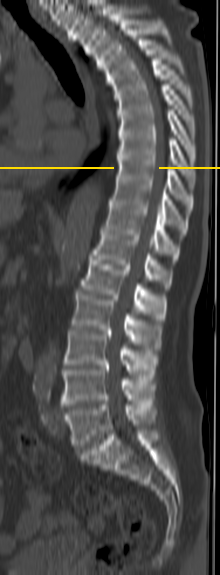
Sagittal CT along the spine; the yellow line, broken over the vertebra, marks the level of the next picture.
Level: T9.
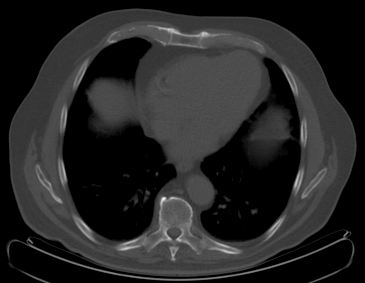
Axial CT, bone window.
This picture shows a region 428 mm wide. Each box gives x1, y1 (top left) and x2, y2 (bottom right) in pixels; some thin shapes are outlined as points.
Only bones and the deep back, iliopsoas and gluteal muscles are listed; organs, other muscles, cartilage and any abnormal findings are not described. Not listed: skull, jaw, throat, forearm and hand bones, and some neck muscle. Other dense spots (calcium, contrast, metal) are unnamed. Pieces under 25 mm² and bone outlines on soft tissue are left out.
| Structure | Location |
|---|---|
| part of T8 | x1=169 y1=246 x2=177 y2=259 |
| T9 vertebra | x1=145 y1=197 x2=201 y2=253 |
| left 5th rib | x1=282 y1=65 x2=298 y2=97 |
| left 6th rib | x1=301 y1=120 x2=306 y2=147 |
| left 7th rib | x1=293 y1=168 x2=303 y2=195 |
| left 8th rib | x1=263 y1=216 x2=284 y2=241 |
| left 9th rib | x1=203 y1=238 x2=240 y2=253 |
| right 5th rib | x1=73 y1=61 x2=86 y2=90 |
| right 6th rib | x1=60 y1=105 x2=65 y2=134 |
| right 7th rib | x1=59 y1=160 x2=66 y2=188 |
| right 8th rib | x1=74 y1=216 x2=97 y2=242 |
| right 9th rib | x1=117 y1=236 x2=146 y2=250 |
| sternum | x1=167 y1=31 x2=201 y2=47 |
| left scapula | outline 322,169 326,170 322,178 306,196 302,197 304,190 |
| right scapula | outline 36,166 40,168 43,175 50,183 53,192 61,202 57,201 41,183 37,176 |
| left deep back muscles | x1=178 y1=247 x2=218 y2=262 |
| right deep back muscles | x1=135 y1=245 x2=168 y2=260 |